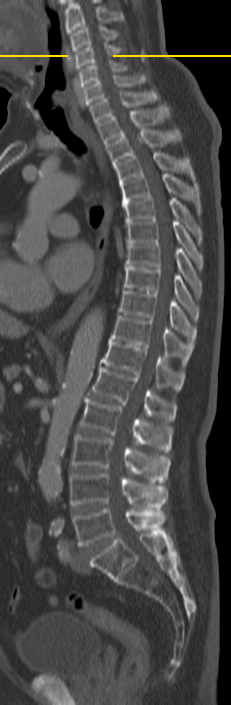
The yellow line on this side view shows where the following axial slice lies.
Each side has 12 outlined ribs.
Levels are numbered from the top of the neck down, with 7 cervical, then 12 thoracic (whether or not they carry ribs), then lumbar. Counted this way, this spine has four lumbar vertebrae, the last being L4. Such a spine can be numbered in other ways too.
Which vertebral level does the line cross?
The line runs through the body of C4.
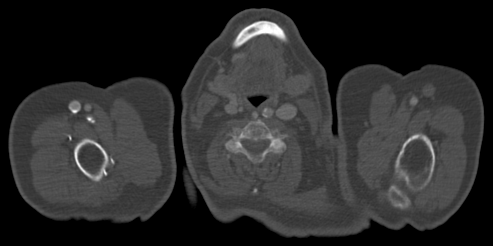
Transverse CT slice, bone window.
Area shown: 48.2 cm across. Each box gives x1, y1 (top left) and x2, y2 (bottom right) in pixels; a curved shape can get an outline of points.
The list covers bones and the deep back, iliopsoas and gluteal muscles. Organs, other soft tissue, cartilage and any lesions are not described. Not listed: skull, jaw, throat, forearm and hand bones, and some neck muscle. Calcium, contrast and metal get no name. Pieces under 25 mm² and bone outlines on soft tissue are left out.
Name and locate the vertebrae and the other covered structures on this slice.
| Structure | Location |
|---|---|
| C4 | x1=225 y1=120 x2=287 y2=164 |
| left humerus | x1=394 y1=133 x2=434 y2=190 |
| right humerus | x1=74 y1=138 x2=113 y2=182 |
| left scapula | x1=387 y1=184 x2=409 y2=208 |